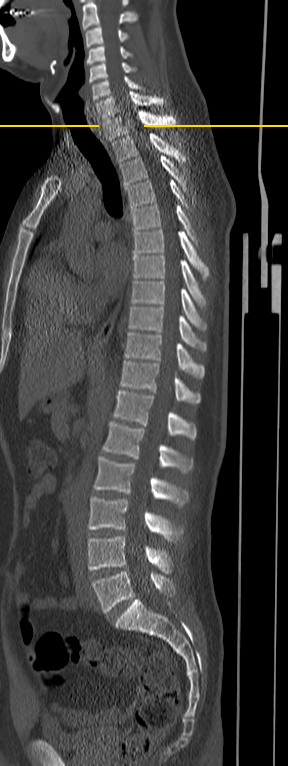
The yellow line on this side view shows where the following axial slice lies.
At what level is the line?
The line crosses the T1 vertebral body.
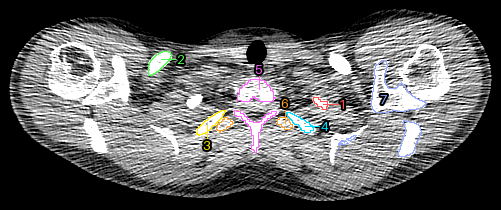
Axial CT, soft-tissue window.
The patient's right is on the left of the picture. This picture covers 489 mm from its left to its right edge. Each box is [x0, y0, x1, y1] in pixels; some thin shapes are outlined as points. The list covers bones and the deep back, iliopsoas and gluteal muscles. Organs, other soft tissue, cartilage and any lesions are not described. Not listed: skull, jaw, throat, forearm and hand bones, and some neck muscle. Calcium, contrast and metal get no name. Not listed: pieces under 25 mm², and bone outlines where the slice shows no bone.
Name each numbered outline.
1: left 1st rib
2: right clavicle
3: right 2nd rib
4: left 2nd rib
5: T1 vertebra
6: T2 vertebra
7: left scapula
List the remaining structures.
Right 1st rib: [187, 94, 201, 107]
Left clavicle: [329, 53, 351, 75]
Left humerus: [398, 44, 450, 101]
Right humerus: [48, 42, 100, 99]
Right scapula: [81, 54, 129, 105] and [83, 119, 107, 152] and [157, 129, 173, 142]
Left deep back muscles: [262, 124, 292, 156]
Right deep back muscles: [219, 124, 249, 155]